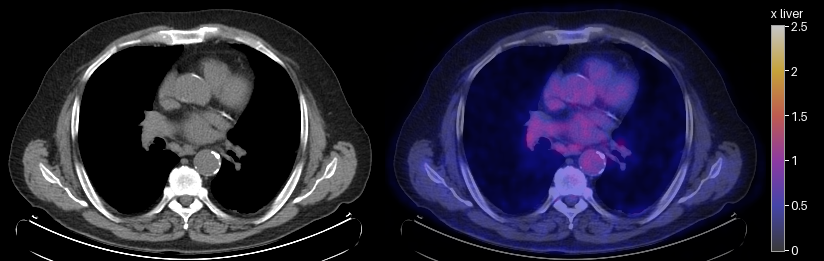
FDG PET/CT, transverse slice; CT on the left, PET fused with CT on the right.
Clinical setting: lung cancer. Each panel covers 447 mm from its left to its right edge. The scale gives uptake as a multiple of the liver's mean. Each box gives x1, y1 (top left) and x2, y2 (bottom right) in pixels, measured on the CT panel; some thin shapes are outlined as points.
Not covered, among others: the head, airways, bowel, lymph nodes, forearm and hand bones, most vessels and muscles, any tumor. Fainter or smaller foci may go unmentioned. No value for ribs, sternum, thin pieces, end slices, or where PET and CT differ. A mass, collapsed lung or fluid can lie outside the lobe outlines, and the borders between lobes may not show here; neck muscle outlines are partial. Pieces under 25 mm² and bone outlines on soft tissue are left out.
Thoracic level.
The left lower lobe is at x1=211 y1=144 x2=295 y2=212, mean uptake 0.3 times the liver's. The right lower lobe is at x1=86 y1=141 x2=178 y2=212, mean uptake 0.3 times the liver's. Right middle lobe: x1=110 y1=90 x2=154 y2=139 and x1=166 y1=57 x2=173 y2=67. Left upper lobe x1=228 y1=44 x2=300 y2=151: mean uptake 0.2 times the liver's. Right upper lobe x1=79 y1=45 x2=182 y2=165: mean uptake 0.2 times the liver's. Myocardium: x1=214 y1=74 x2=250 y2=111. Left atrium at x1=184 y1=112 x2=218 y2=139. Right atrium at x1=157 y1=73 x2=173 y2=99. The right ventricle is at x1=197 y1=58 x2=230 y2=89, mean uptake 0.7 times the liver's. The aorta is at x1=174 y1=75 x2=204 y2=102 and x1=193 y1=149 x2=219 y2=175, mean uptake 0.8 times the liver's. The pulmonary artery is at x1=147 y1=124 x2=171 y2=137. The left deep back muscles are at x1=191 y1=213 x2=223 y2=234, mean uptake 0.3 times the liver's. Right deep back muscles, x1=149 y1=213 x2=181 y2=233, mean uptake 0.4 times the liver's. Left scapula: outline 334,159 336,160 336,165 333,173 321,179 308,195 293,202 313,188 316,181 324,174 326,167. Right scapula: outline 41,164 76,199 85,202 86,205 73,199 58,183 47,180 41,171. Sternum: x1=169 y1=29 x2=204 y2=43. Vertebrae (parts of two levels) at x1=170 y1=168 x2=201 y2=195 and x1=190 y1=200 x2=200 y2=207 and x1=170 y1=201 x2=180 y2=207 and x1=169 y1=205 x2=201 y2=221. The right ribs are at x1=83 y1=53 x2=110 y2=79 and x1=72 y1=103 x2=78 y2=138 and outline 77,168 82,169 101,206 116,221 106,216 91,202 82,186 and x1=154 y1=189 x2=169 y2=211. Left ribs: x1=258 y1=47 x2=283 y2=66 and x1=301 y1=99 x2=307 y2=143 and outline 296,170 299,170 298,178 286,200 272,215 257,223 273,208 276,199 and x1=200 y1=190 x2=222 y2=214.